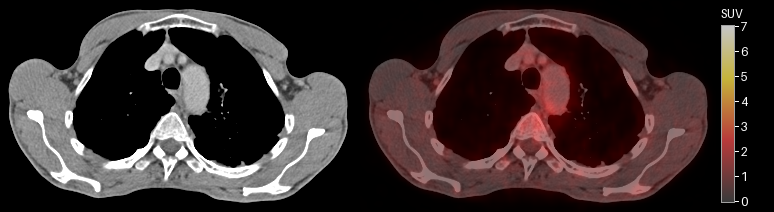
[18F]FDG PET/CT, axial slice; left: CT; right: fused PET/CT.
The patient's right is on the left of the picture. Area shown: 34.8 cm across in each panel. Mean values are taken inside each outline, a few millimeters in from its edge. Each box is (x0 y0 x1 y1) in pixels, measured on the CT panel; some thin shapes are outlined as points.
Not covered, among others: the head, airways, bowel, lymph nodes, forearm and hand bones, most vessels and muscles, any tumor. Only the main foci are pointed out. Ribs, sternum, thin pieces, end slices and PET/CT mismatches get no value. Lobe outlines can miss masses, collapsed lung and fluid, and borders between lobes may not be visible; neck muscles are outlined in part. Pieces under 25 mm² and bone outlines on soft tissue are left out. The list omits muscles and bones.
Thoracic level.
Structures:
Left lower lobe: (195 144 211 158) and (215 159 236 164)
Left upper lobe: (169 28 284 164); SUVmean 0.5
Right upper lobe: (74 31 173 160); SUVmean 0.5
Aorta: (183 67 208 110); SUVmean 1.2